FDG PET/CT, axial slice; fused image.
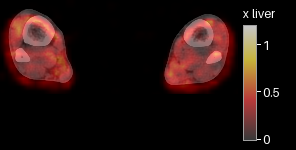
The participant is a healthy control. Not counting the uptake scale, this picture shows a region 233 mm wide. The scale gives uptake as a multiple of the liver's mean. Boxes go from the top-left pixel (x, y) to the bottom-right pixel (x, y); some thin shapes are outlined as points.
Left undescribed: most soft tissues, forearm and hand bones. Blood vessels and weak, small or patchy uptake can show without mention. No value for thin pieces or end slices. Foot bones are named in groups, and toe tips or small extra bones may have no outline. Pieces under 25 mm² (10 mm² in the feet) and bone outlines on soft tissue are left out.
The slice passes through the lower legs.
Anatomy and uptake:
- Left fibula: (206, 51) to (221, 63)
- Right fibula: (15, 48) to (29, 61)
- Left tibia: (183, 19) to (213, 46); about 0.2 x liver
- Right tibia: (22, 15) to (54, 46); about 0.2 x liver